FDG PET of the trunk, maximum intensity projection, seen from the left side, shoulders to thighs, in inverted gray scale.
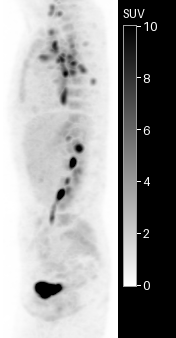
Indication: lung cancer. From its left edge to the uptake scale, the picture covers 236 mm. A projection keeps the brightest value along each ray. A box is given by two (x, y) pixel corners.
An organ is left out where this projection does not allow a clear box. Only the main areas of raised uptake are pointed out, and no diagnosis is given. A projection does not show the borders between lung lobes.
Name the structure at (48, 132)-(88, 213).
Kidney region, peak above SUV 10, the top of the scale.
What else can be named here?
Urinary bladder: (32, 278)-(65, 305); peak above SUV 10, the top of the scale
An area of increased uptake lies at the level of the chest, covering (36, 28)-(87, 97); peak SUV 8.8 in this picture. Focal uptake at the level of the lower neck or upper chest, at (57, 11)-(62, 17): peak SUV 5.6 in this picture. There is a focus of increased uptake at the level of the lower neck (peak SUV 5.4 in this picture), at (46, 4)-(57, 17). There is a focus of increased uptake at the level of the chest (peak SUV 5.2 in this picture), at (90, 78)-(96, 85).
Further increased uptake at (48, 208)-(55, 222) (peak SUV 7.0 in this picture) lies outside the named organs, though on this projection it may overlap them. There is also increased uptake at (72, 143)-(84, 153) on this projection (peak above SUV 10, the top of the scale).